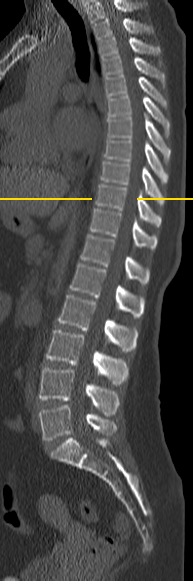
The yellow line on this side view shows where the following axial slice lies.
The line crosses the T10 vertebral body.
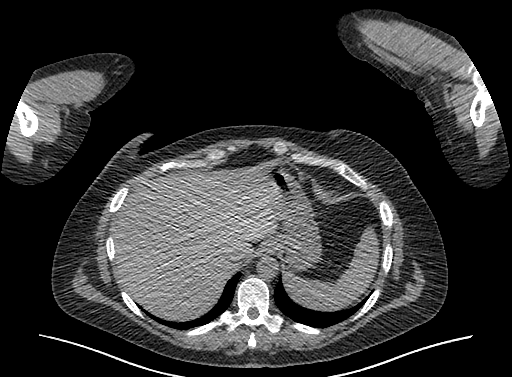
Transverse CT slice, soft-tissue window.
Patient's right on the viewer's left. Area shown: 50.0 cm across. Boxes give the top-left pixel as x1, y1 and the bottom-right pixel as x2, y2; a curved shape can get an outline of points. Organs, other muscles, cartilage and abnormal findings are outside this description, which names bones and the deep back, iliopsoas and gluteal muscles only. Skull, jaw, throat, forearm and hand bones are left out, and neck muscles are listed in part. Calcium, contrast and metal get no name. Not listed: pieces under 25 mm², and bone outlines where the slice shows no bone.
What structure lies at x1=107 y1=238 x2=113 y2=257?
Right rib 8.
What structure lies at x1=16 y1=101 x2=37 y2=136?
Right humerus.
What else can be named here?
Left rib 6: x1=338 y1=164 x2=364 y2=185
Part of T9: x1=249 y1=335 x2=254 y2=347
Right rib 7: x1=111 y1=187 x2=126 y2=210
T10: x1=226 y1=278 x2=280 y2=331
Left paraspinal muscles: x1=257 y1=328 x2=307 y2=350
Left humerus: x1=470 y1=73 x2=491 y2=126
Left rib 9: x1=354 y1=289 x2=379 y2=319
Right rib 9: x1=121 y1=292 x2=140 y2=316
Right rib 10: x1=186 y1=312 x2=232 y2=334
Left rib 8: x1=383 y1=244 x2=391 y2=271
Left rib 7: x1=380 y1=201 x2=391 y2=225
Right rib 6: x1=161 y1=163 x2=170 y2=170
Left rib 10: x1=294 y1=324 x2=319 y2=333 and x1=275 y1=316 x2=282 y2=322
Right paraspinal muscles: x1=201 y1=328 x2=248 y2=348